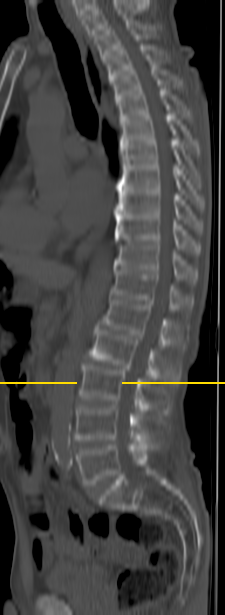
The yellow line on this side view shows where the following axial slice lies.
The slice is at L3.
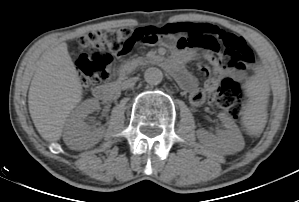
CT, axial slice, soft-tissue window.
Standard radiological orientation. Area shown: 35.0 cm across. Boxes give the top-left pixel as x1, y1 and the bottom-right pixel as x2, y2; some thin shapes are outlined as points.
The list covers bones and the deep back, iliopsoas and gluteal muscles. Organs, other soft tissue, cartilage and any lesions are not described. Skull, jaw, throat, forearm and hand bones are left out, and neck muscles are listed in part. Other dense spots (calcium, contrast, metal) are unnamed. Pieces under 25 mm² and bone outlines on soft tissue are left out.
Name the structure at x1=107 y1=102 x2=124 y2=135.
Right psoas.
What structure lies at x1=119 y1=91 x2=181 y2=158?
L3 vertebra.
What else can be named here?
Left deep back muscles: x1=155 y1=148 x2=216 y2=182
Part of L2: x1=136 y1=141 x2=146 y2=153 and x1=145 y1=161 x2=151 y2=174 and x1=156 y1=147 x2=161 y2=155
Left psoas: x1=178 y1=103 x2=193 y2=139
Right deep back muscles: x1=79 y1=148 x2=141 y2=180